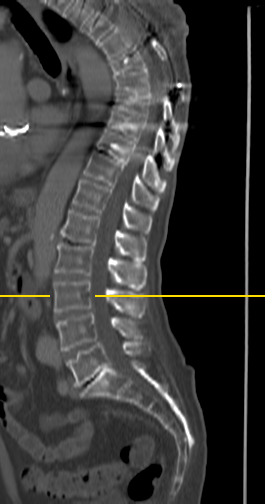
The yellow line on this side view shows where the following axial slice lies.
The line runs through the body of L3.
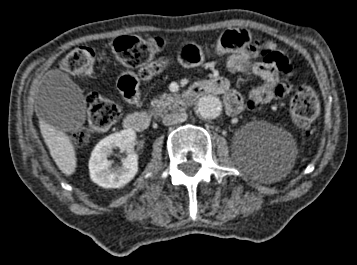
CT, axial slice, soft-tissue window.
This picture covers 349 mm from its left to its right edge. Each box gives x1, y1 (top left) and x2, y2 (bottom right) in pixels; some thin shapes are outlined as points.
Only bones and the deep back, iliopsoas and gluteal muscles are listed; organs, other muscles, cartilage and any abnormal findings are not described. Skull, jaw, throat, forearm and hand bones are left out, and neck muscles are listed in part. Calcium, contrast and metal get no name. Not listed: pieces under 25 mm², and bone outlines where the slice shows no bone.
L3 vertebra: outline 186,124 202,127 207,132 211,160 217,166 237,171 236,174 225,174 219,182 213,174 210,180 199,178 194,189 194,216 188,186 182,182 172,183 170,174 161,177 171,165 169,135. Left deep back muscles at x1=201 y1=180 x2=257 y2=222. Right deep back muscles: x1=128 y1=186 x2=187 y2=225. The left psoas is at x1=215 y1=137 x2=228 y2=160. Right psoas: x1=151 y1=138 x2=160 y2=166. Right rib: x1=61 y1=183 x2=71 y2=190. Left rib at x1=305 y1=166 x2=313 y2=173.